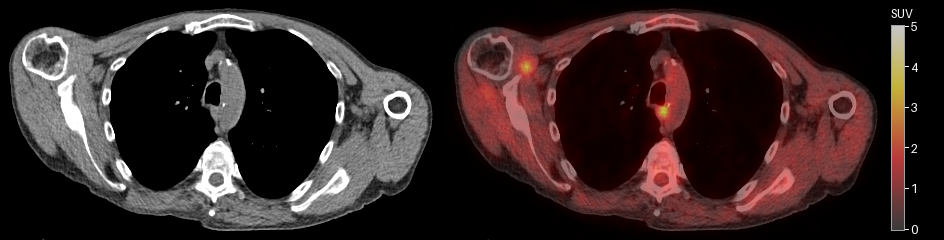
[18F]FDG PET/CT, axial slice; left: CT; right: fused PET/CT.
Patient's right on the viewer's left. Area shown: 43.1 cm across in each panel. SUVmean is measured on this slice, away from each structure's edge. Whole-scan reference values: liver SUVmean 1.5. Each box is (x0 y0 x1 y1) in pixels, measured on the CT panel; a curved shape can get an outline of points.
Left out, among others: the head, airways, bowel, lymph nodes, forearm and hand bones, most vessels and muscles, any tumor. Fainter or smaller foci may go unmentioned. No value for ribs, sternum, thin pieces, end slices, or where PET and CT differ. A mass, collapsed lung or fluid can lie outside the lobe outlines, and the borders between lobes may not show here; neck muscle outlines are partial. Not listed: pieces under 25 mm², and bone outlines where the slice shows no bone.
Chest.
On this slice:
- Left lower lobe: (228 122 324 197); SUVmean about 0.2, well below the liver
- Right lower lobe: (125 129 215 188); SUVmean about 0.3, well below the liver
- Left upper lobe: (227 30 337 143); SUVmean about 0.2, well below the liver
- Right upper lobe: (110 32 214 158); SUVmean about 0.3, well below the liver
- Aorta: (219 67 244 129); SUVmean about 1.2, below the liver
- Left deep back muscles: (218 195 247 215); SUVmean about 0.8
- Right deep back muscles: (179 192 207 211); SUVmean about 0.7
- Left humerus: (384 91 410 118); SUVmean about 0.6
- Right humerus: (23 33 68 80); SUVmean about 0.5
- Left scapula: outline 341,168 348,175 341,190 334,194 321,194 302,210 292,208 322,189; SUVmean about 1.6
- Right scapula: outline 72,75 74,76 72,97 82,118 90,154 107,180 113,184 123,185 120,189 105,180 91,159 82,139 67,123 57,88 62,81; SUVmean about 1.0
- Sternum: (195 14 252 32)
- Vertebrae (parts of two levels): (205 141 232 158) and (195 155 244 200) and (210 207 214 214); SUVmean about 1.7
- Right ribs: (147 27 167 38) and (111 58 124 69) and (102 89 110 104) and (105 122 114 141) and (118 159 130 180) and (195 161 200 170)
- Left ribs: (290 30 311 44) and (327 62 340 77) and (336 102 343 123) and (319 141 332 163) and (233 165 240 178) and (288 181 311 200)
There is a focus of increased uptake in the chest, near the midline, next to the aorta (peak SUV 3.6 in this picture), at (214 106 217 115). A focus of increased uptake lies at the level of the chest, 13 cm right of the midline, at (77 62 85 71); peak SUV 3.3 in this picture.